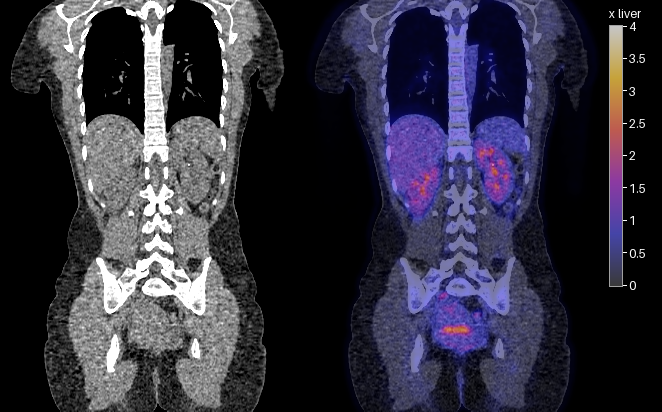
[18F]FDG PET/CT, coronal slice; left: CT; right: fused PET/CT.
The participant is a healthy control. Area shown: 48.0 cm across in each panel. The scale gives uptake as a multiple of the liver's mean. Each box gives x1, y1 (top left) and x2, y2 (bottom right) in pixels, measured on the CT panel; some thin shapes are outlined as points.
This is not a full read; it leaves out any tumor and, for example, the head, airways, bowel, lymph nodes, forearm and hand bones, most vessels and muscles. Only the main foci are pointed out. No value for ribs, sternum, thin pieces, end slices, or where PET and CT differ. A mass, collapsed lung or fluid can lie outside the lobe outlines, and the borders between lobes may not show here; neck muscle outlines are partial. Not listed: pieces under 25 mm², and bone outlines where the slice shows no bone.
The plane lies in the back part of the trunk.
Left kidney x1=172 y1=139 x2=210 y2=204: mean uptake 1.4 times the liver's. Right kidney x1=104 y1=169 x2=135 y2=210: mean uptake 1.6 times the liver's. Liver x1=86 y1=116 x2=140 y2=194: here 1.1 times the whole liver's mean. Left lower lobe, x1=163 y1=40 x2=221 y2=132, mean uptake 0.3 times the liver's. Right lower lobe x1=82 y1=44 x2=143 y2=132: mean uptake 0.3 times the liver's. Left upper lobe x1=163 y1=1 x2=218 y2=49: mean uptake 0.2 times the liver's. The right upper lobe is at x1=86 y1=9 x2=141 y2=49, mean uptake 0.2 times the liver's. Spleen, x1=172 y1=117 x2=221 y2=159, mean uptake 0.8 times the liver's. The aorta is at x1=161 y1=47 x2=174 y2=99, mean uptake 0.8 times the liver's. Left deep back muscles at x1=167 y1=220 x2=186 y2=259 and x1=156 y1=0 x2=165 y2=3. The right deep back muscles are at x1=123 y1=218 x2=149 y2=263 and x1=133 y1=0 x2=144 y2=6, mean uptake 0.2 times the liver's. Left gluteus maximus, x1=178 y1=292 x2=237 y2=405, mean uptake 0.2 times the liver's. The right gluteus maximus is at x1=70 y1=295 x2=133 y2=407, mean uptake 0.3 times the liver's. Left gluteus medius x1=206 y1=262 x2=224 y2=313: mean uptake 0.2 times the liver's. Right gluteus medius x1=84 y1=262 x2=102 y2=314: mean uptake 0.2 times the liver's. Left iliacus at x1=196 y1=270 x2=199 y2=273. Right iliacus: x1=106 y1=264 x2=113 y2=272. The left ilium is at x1=187 y1=257 x2=210 y2=314, mean uptake 0.7 times the liver's. The left hip bone is at x1=191 y1=339 x2=199 y2=358. Right ilium, x1=96 y1=257 x2=122 y2=313, mean uptake 0.6 times the liver's. Right hip bone x1=106 y1=334 x2=118 y2=371: mean uptake 0.5 times the liver's. Sacrum x1=142 y1=271 x2=190 y2=305 and x1=117 y1=270 x2=147 y2=300: mean uptake 0.6 times the liver's. The left scapula is at outline 235,0 230,7 229,12 232,21 231,30 235,32 236,36 233,42 230,43 230,16 227,10 219,3 232,4. Right scapula at outline 59,4 62,6 61,11 67,18 77,16 69,26 69,39 72,45 71,52 65,49 65,44 68,42 67,23 56,12 56,7 and x1=92 y1=0 x2=97 y2=8. The vertebrae (parts of 16 levels) are at x1=141 y1=1 x2=161 y2=11 and x1=155 y1=9 x2=163 y2=18 and x1=136 y1=10 x2=147 y2=20 and x1=144 y1=25 x2=161 y2=39 and x1=145 y1=40 x2=160 y2=52 and x1=144 y1=53 x2=159 y2=65 and x1=144 y1=66 x2=159 y2=78 and x1=144 y1=81 x2=161 y2=94 and x1=144 y1=95 x2=163 y2=109 and x1=144 y1=111 x2=163 y2=125 and x1=144 y1=129 x2=165 y2=144 and x1=143 y1=147 x2=167 y2=162 and x1=145 y1=167 x2=147 y2=178 and x1=164 y1=167 x2=166 y2=178 and x1=140 y1=185 x2=155 y2=215 and x1=157 y1=185 x2=172 y2=213 and x1=143 y1=205 x2=147 y2=215 and x1=166 y1=205 x2=171 y2=215 and x1=176 y1=208 x2=181 y2=213 and x1=129 y1=211 x2=133 y2=215 and x1=145 y1=214 x2=167 y2=232 and x1=168 y1=224 x2=171 y2=232 and x1=142 y1=226 x2=144 y2=232 and x1=145 y1=235 x2=169 y2=250 and x1=170 y1=248 x2=172 y2=253 and outline 155,252 160,257 169,261 166,267 164,267 160,261 153,259 144,269 141,269 138,261 147,260, mean uptake 0.8 times the liver's. The right ribs are at x1=103 y1=1 x2=111 y2=3 and x1=126 y1=9 x2=135 y2=15 and x1=84 y1=12 x2=96 y2=24 and x1=141 y1=25 x2=143 y2=30 and x1=81 y1=28 x2=88 y2=40 and x1=79 y1=45 x2=83 y2=58 and x1=78 y1=66 x2=81 y2=78 and x1=77 y1=85 x2=81 y2=97 and x1=80 y1=103 x2=83 y2=115 and x1=81 y1=123 x2=85 y2=134 and x1=82 y1=147 x2=85 y2=159 and x1=89 y1=180 x2=91 y2=191. Left ribs at x1=204 y1=3 x2=215 y2=14 and x1=166 y1=6 x2=172 y2=12 and x1=214 y1=21 x2=221 y2=31 and x1=161 y1=23 x2=163 y2=28 and x1=219 y1=38 x2=223 y2=50 and x1=222 y1=60 x2=226 y2=71 and x1=223 y1=79 x2=226 y2=91 and x1=221 y1=95 x2=224 y2=109 and x1=220 y1=114 x2=223 y2=125 and x1=221 y1=136 x2=224 y2=149 and x1=221 y1=173 x2=224 y2=182 and x1=213 y1=199 x2=215 y2=204.
Increased uptake in or close to the left kidney lies at x1=176 y1=151 x2=179 y2=156, x1=188 y1=167 x2=192 y2=175 and x1=190 y1=183 x2=193 y2=188; highest among them: peak uptake 2.6 times the liver's mean. Increased uptake in or close to the right kidney lies at x1=116 y1=186 x2=119 y2=194 and x1=120 y1=174 x2=124 y2=179; brightest of these: peak uptake 2.3 times the liver's mean.
Further areas of uptake in the abdomen or pelvis: x1=140 y1=325 x2=163 y2=332; peak uptake 2.9 times the liver's mean.